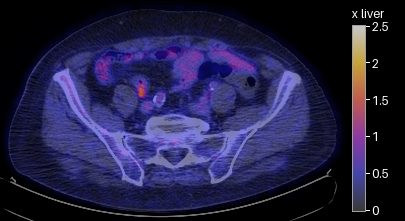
18F-FDG PET/CT, transverse slice; fused image.
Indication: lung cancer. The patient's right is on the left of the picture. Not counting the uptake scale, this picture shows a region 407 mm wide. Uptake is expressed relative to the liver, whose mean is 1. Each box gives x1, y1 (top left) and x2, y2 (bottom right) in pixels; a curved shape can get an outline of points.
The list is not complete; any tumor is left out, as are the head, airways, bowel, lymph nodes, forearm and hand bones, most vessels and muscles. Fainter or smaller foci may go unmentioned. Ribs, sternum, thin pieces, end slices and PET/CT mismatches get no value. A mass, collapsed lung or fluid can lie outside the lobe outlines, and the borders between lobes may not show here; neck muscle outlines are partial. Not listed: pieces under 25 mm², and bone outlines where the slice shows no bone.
The slice passes through the pelvis.
Structures:
- Left iliac artery: x1=209 y1=82 x2=216 y2=89
- Right iliac artery: x1=153 y1=92 x2=164 y2=103
- Left iliac vein: x1=189 y1=103 x2=209 y2=115
- Right iliac vein: x1=140 y1=101 x2=153 y2=113
- Left deep back muscles: x1=180 y1=167 x2=205 y2=185; mean uptake 0.4 times the liver's
- Right deep back muscles: x1=146 y1=167 x2=170 y2=185; mean uptake 0.4 times the liver's
- Left gluteus maximus: x1=234 y1=159 x2=281 y2=181; mean uptake 0.3 times the liver's
- Right gluteus maximus: outline 59,159 70,159 96,169 118,179 123,186 105,186 70,172 60,166; mean uptake 0.3 times the liver's
- Left gluteus medius: x1=238 y1=91 x2=307 y2=165; mean uptake 0.3 times the liver's
- Right gluteus medius: x1=42 y1=96 x2=114 y2=169; mean uptake 0.3 times the liver's
- Right gluteus minimus: outline 56,87 60,89 81,124 72,120 64,112 56,94
- Left iliacus: outline 274,82 277,83 277,91 270,111 244,126 231,127 229,120 240,109 260,105 265,101; mean uptake 0.3 times the liver's
- Left psoas: x1=209 y1=84 x2=234 y2=111; mean uptake 0.3 times the liver's
- Right iliopsoas: x1=77 y1=84 x2=137 y2=130; mean uptake 0.3 times the liver's
- Left ilium: outline 286,71 296,74 299,77 298,83 278,112 244,142 234,159 231,172 222,180 211,182 209,168 226,148 228,133 244,130 270,113; mean uptake 0.5 times the liver's
- Right ilium: outline 66,69 86,113 109,132 122,134 123,147 142,169 140,185 123,179 123,173 106,145 71,107 64,90 54,79 56,73; mean uptake 0.5 times the liver's
- Sacrum: x1=123 y1=127 x2=227 y2=168; mean uptake 0.4 times the liver's
- Vertebra: x1=152 y1=114 x2=195 y2=125